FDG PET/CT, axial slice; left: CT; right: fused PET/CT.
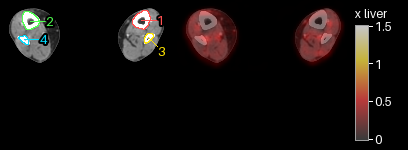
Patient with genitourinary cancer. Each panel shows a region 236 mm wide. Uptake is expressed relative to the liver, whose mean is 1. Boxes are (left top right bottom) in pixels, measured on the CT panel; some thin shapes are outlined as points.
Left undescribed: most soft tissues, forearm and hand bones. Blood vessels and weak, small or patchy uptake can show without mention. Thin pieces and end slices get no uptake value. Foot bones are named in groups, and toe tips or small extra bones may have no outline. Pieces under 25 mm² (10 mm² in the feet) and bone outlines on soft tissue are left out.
Lower legs.
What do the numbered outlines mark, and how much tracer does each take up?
1: left tibia, about 0.1 x liver
2: right tibia, about 0.1 x liver
3: left fibula
4: right fibula